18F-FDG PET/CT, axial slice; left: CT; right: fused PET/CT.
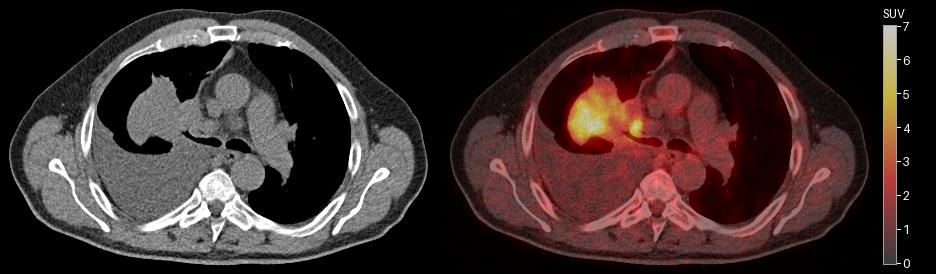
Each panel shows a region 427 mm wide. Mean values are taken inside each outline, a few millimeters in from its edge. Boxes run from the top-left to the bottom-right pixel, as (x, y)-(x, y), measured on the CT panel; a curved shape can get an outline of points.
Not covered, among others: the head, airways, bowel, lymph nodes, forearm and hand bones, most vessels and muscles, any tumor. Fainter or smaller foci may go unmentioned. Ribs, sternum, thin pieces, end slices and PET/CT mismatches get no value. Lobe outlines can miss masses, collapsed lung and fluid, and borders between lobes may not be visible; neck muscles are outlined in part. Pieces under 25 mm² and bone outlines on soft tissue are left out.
Chest.
Structures:
Left upper lobe: (249, 44)-(349, 189); SUVmean about 0.5
Aorta: (216, 73)-(249, 108) and (230, 155)-(265, 189); SUVmean about 1.5
Pulmonary artery: (247, 95)-(288, 168); SUVmean about 1.4
Left deep back muscles: (221, 224)-(260, 246); SUVmean about 0.9
Right deep back muscles: (175, 223)-(211, 243); SUVmean about 1.1
Left scapula: outline (380, 168) (387, 169) (388, 174) (366, 190) (359, 209) (334, 233) (340, 219) (357, 206) (365, 188)
Right scapula: outline (53, 159) (61, 162) (74, 185) (78, 200) (106, 224) (107, 231) (78, 204) (69, 181) (49, 168) (49, 163)
Sternum: (207, 25)-(236, 41)
Vertebrae (parts of two levels): (200, 170)-(235, 199) and (180, 203)-(209, 226) and (221, 203)-(251, 229) and (212, 221)-(223, 239)
Right ribs: (119, 41)-(163, 68) and (81, 107)-(92, 155) and (90, 183)-(117, 219) and outline (194, 192) (199, 199) (197, 205) (177, 221) (159, 228) (144, 229) (146, 224) (160, 220) (177, 209)
Left ribs: (278, 41)-(288, 46) and (338, 84)-(356, 119) and (349, 144)-(359, 175) and outline (343, 195) (334, 214) (320, 228) (305, 236) (260, 228) (234, 205) (238, 196) (256, 214) (276, 226) (297, 229) (311, 223)
An area of increased uptake lies in the chest, right of the midline, covering (127, 88)-(201, 141); peak SUV 6.9 in this picture.